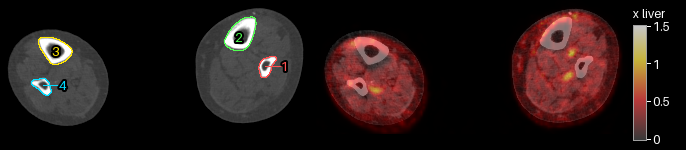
[18F]FDG PET/CT, axial slice (bone window); left: CT; right: fused PET/CT.
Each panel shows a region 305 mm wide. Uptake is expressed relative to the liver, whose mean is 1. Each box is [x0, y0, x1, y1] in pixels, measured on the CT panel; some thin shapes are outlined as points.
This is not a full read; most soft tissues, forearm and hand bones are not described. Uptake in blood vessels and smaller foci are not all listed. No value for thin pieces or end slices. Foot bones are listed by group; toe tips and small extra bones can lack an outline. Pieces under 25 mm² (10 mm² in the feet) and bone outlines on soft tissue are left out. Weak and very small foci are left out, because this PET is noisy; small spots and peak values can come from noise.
Lower legs.
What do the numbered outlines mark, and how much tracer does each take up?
1: left fibula, mean uptake 0.2 times the liver's
2: left tibia, mean uptake 0.1 times the liver's
3: right tibia, mean uptake 0.3 times the liver's
4: right fibula